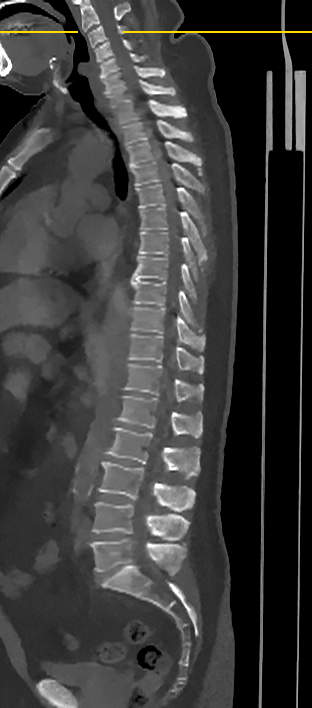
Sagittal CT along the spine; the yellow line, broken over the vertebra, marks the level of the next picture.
The slice is at C3.
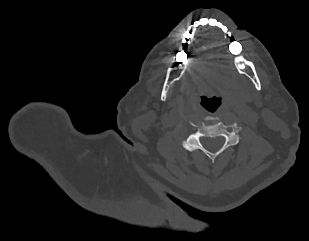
Axial CT, bone window.
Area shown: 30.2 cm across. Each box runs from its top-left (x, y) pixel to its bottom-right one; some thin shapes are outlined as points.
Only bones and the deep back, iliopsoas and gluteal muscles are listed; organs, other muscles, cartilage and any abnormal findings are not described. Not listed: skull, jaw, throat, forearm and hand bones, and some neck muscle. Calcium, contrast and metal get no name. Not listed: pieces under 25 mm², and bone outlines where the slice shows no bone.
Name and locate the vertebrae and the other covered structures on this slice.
| Structure | Location |
|---|---|
| C3 vertebra | (186, 122) to (242, 161) |